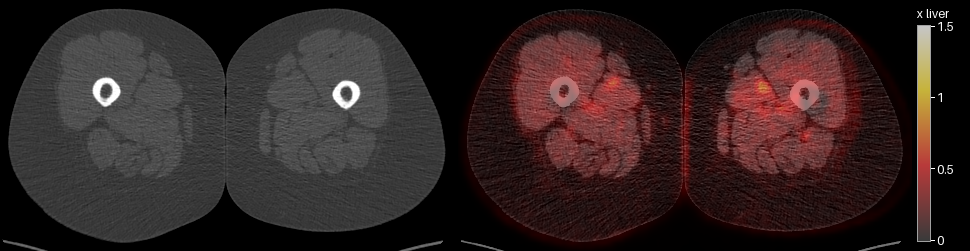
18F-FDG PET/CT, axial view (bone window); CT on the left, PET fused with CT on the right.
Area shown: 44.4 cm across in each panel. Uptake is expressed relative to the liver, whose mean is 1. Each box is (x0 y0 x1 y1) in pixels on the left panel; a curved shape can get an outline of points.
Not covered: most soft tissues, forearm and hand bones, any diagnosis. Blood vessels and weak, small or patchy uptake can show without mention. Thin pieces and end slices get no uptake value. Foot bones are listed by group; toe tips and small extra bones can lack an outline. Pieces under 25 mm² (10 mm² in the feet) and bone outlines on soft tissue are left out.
The slice passes through the thighs.
[{"structure": "left femur", "location": "(332 79 360 109)", "uptake": "mean uptake 0.3 times the liver's"}, {"structure": "right femur", "location": "(91 76 120 107)", "uptake": "mean uptake 0.2 times the liver's"}]